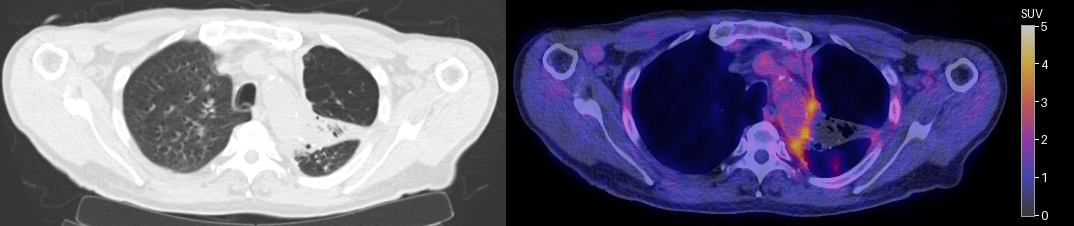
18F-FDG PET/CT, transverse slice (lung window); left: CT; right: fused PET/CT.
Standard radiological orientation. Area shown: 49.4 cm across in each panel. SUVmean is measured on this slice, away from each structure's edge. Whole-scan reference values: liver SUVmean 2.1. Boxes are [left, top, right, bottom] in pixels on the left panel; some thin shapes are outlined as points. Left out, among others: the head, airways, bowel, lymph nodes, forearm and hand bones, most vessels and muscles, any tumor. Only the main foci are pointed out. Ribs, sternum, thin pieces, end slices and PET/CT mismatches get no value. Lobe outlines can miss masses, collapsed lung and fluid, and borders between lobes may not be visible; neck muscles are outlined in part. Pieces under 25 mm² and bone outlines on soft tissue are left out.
The slice passes through the chest.
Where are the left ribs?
At [321, 36, 344, 51] and [372, 68, 387, 84] and [380, 99, 388, 123] and [267, 142, 279, 159] and outline 366,148 370,148 367,157 344,180 325,188 309,186 298,180 334,175.
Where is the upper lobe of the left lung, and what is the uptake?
At [303, 45, 379, 128]; mean SUV 0.4, well below the liver.
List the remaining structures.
Left paraspinal muscles: [255, 172, 290, 197]; mean SUV 0.9
Right humerus: [33, 43, 68, 80]; mean SUV 0.7
Sternum: [222, 20, 280, 44]
Lower lobe of the left lung: [300, 135, 360, 175]
Right scapula: outline 68,86 72,98 81,98 87,103 100,139 135,172 141,183 106,150 90,123 67,109 63,93; mean SUV 1.0
Left scapula: outline 404,121 420,124 416,135 412,139 402,139 396,143 359,185 345,192 348,186 358,182 383,157; mean SUV 0.8
Vertebrae (parts of two levels): [238, 122, 268, 138] and outline 238,135 249,142 265,142 265,155 282,167 283,175 278,177 270,168 260,169 251,180 239,168 226,168 218,174 218,165 237,154; mean SUV 1.1
Right paraspinal muscles: [209, 170, 245, 194]; mean SUV 0.8
Upper lobe of the right lung: [123, 39, 251, 172]; mean SUV 0.5, well below the liver
Left humerus: [435, 58, 467, 92]; mean SUV 0.6
Aorta: [263, 82, 302, 138]; mean SUV 1.8, similar to the liver
Right ribs: [158, 32, 183, 47] and [115, 68, 130, 91] and [114, 112, 128, 146] and [223, 139, 235, 154]
Focal uptake in the chest, left of the midline, next to the upper lobe of the left lung and the aorta, at [300, 96, 306, 110]: SUV up to 4.1 here. A focus of increased uptake lies in the chest, left of the midline, next to the aorta, at [284, 132, 298, 157]; SUV up to 4.0 here.